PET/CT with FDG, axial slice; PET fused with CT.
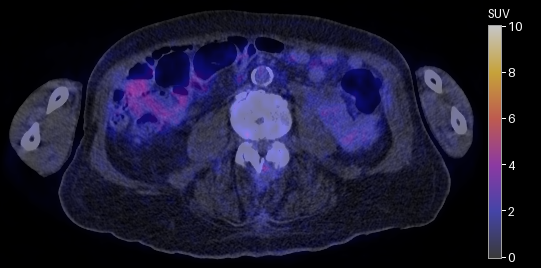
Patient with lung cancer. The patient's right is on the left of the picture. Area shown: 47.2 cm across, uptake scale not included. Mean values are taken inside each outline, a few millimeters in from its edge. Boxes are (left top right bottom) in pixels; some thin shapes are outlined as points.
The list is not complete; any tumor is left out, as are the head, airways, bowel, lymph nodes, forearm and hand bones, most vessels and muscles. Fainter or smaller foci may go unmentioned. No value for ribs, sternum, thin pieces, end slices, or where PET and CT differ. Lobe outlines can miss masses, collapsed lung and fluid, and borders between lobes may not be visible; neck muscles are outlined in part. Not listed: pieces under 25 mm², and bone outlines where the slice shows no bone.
The slice passes through the abdomen.
| Structure | Location | Uptake |
|---|---|---|
| aorta | (251 66 272 85) | SUVmean 1.9 |
| left deep back muscles | (267 166 332 221) | SUVmean 0.6 |
| right deep back muscles | (193 166 260 224) | SUVmean 0.6 |
| left psoas | (296 109 332 154) | SUVmean 0.8 |
| right psoas | (188 111 227 159) | SUVmean 0.6 |
| vertebrae (parts of two levels) | (233 91 292 137) and (275 142 287 164) and (236 143 249 164) and (244 148 263 170) and (265 148 283 165) | SUVmean 1.4 |